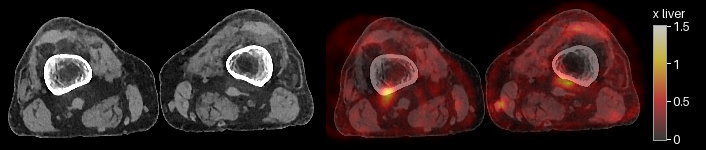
18F-FDG PET/CT, axial slice; CT on the left, PET fused with CT on the right.
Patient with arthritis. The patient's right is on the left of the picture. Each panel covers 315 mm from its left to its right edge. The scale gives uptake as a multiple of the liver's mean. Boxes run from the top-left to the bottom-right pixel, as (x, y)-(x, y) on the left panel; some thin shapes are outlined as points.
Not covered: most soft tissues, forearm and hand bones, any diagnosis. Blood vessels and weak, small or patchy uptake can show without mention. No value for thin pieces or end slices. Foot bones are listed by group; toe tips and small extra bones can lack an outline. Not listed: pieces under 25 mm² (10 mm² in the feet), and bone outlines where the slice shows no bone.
The slice passes through the thighs.
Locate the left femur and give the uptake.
At (226, 45)-(272, 85); about 0.1 x liver.
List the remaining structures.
Right femur: (43, 52)-(91, 94); about 0.2 x liver away from the focus
Focal uptake at the edge of the right femur, at (57, 89)-(65, 100): up to 1.1 x liver. Blood vessels and other physiologic uptake can look like this, as can disease.